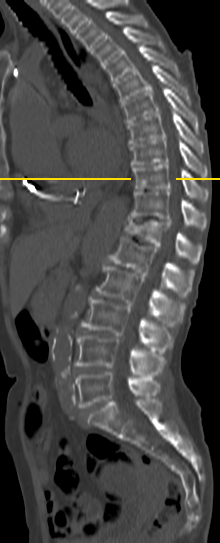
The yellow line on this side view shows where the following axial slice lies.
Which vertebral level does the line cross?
Level: T10.
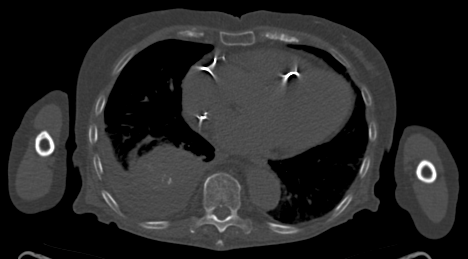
CT, axial slice, bone window.
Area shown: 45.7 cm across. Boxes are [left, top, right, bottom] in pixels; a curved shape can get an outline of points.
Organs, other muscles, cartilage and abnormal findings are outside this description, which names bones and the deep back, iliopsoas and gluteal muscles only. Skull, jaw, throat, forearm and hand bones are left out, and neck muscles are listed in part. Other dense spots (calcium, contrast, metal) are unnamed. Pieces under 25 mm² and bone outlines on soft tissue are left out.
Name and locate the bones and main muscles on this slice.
| Structure | Location |
|---|---|
| T10 vertebra | [188, 172, 252, 233] |
| left 5th rib | [331, 51, 349, 67] |
| left 6th rib | [362, 88, 370, 105] |
| left 7th rib | [368, 123, 375, 141] |
| left 8th rib | [359, 157, 369, 177] |
| left 9th rib | [327, 195, 350, 221] |
| left 10th rib | [266, 222, 298, 233] |
| right 5th rib | [113, 52, 132, 73] |
| right 6th rib | [96, 97, 104, 116] |
| right 7th rib | [90, 126, 96, 144] |
| right 8th rib | [94, 155, 103, 179] |
| right 9th rib | [102, 191, 124, 216] |
| right 10th rib | [142, 222, 169, 228] |
| sternum | [219, 30, 256, 44] |
| left humerus | [416, 159, 436, 183] |
| right humerus | [35, 130, 54, 156] |
| left deep back muscles | [225, 229, 269, 242] |
| right deep back muscles | [173, 225, 215, 242] |